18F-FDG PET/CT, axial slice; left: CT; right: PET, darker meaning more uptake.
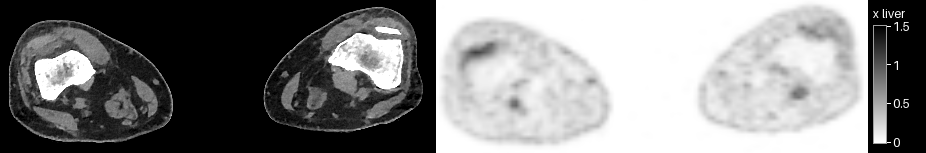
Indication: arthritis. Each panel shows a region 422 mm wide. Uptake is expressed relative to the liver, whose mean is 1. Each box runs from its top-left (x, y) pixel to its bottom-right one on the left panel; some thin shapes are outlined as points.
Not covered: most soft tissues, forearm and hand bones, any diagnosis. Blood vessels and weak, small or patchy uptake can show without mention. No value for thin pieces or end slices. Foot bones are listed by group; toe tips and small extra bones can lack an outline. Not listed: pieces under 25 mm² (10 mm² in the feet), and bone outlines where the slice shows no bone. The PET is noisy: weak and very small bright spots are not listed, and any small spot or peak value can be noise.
Knee region.
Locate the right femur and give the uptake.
At (33, 49) to (94, 100); mean uptake 0.1 times the liver's.
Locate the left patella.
At (376, 24) to (403, 34).
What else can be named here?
Left femur: (330, 32) to (403, 89); mean uptake 0.1 times the liver's